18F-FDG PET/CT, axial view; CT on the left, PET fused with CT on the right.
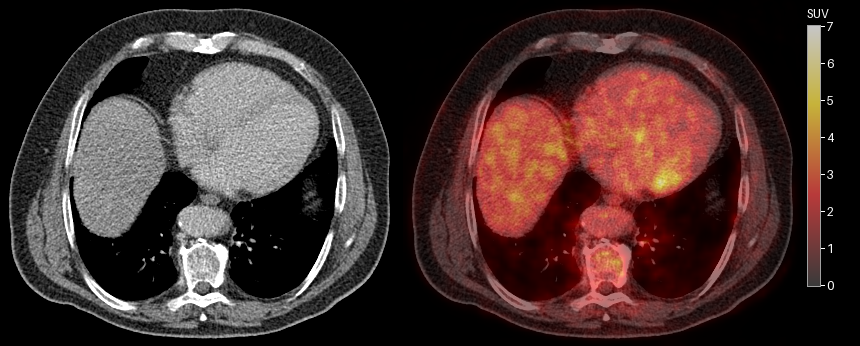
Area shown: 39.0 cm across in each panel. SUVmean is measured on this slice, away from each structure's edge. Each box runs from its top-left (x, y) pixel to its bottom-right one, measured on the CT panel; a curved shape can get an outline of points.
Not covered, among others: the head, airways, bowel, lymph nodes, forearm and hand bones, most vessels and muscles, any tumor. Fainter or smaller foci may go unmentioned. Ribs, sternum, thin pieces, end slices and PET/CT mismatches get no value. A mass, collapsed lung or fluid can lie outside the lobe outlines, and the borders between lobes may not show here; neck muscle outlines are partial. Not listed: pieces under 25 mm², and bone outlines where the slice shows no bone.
Lower chest and upper abdomen.
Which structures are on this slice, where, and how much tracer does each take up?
[{"structure": "liver", "location": "(73, 98) to (165, 235)", "uptake": "SUVmean 3.0"}, {"structure": "left lower lobe", "location": "(229, 171) to (335, 297)", "uptake": "SUVmean 0.8"}, {"structure": "right lower lobe", "location": "(73, 173) to (195, 300) and (70, 196) to (74, 206)", "uptake": "SUVmean 0.8"}, {"structure": "right middle lobe", "location": "outline (135, 58) (146, 58) (137, 86) (96, 101) (86, 114) (96, 90) (107, 76) (122, 62)", "uptake": "SUVmean 0.1"}, {"structure": "left upper lobe", "location": "(304, 141) to (337, 181)"}, {"structure": "myocardium", "location": "outline (296, 93) (314, 107) (319, 118) (319, 138) (314, 149) (299, 172) (286, 183) (268, 190) (247, 189) (244, 182) (274, 175) (300, 152) (312, 130) (309, 113) (299, 104) (281, 104) (242, 129) (227, 129) (221, 126) (221, 122) (259, 99)", "uptake": "SUVmean 2.6"}, {"structure": "left atrium", "location": "(195, 147) to (245, 189)", "uptake": "SUVmean 2.7"}, {"structure": "right atrium", "location": "(166, 93) to (205, 163)", "uptake": "SUVmean 2.5"}, {"structure": "left ventricle", "location": "(219, 105) to (311, 180)", "uptake": "SUVmean 2.7"}, {"structure": "right ventricle", "location": "(192, 64) to (295, 123)", "uptake": "SUVmean 2.4"}, {"structure": "aorta", "location": "(178, 207) to (228, 235)", "uptake": "SUVmean 2.3"}, {"structure": "left deep back muscles", "location": "(209, 305) to (255, 321)", "uptake": "SUVmean 1.2"}, {"structure": "right deep back muscles", "location": "(155, 305) to (197, 323)", "uptake": "SUVmean 1.3"}, {"structure": "sternum", "location": "(190, 37) to (221, 52)"}, {"structure": "vertebrae (parts of two levels)", "location": "(167, 239) to (234, 311) and (201, 313) to (205, 320)", "uptake": "SUVmean 2.8"}, {"structure": "right ribs", "location": "outline (82, 96) (86, 96) (85, 107) (81, 113) (71, 160) (66, 166) (73, 118) and (62, 195) to (72, 247) and outline (86, 276) (113, 298) (128, 302) (134, 307) (119, 309) (102, 300) (90, 287)"}, {"structure": "left ribs", "location": "(295, 64) to (306, 77) and (332, 110) to (343, 154) and (335, 176) to (345, 212) and outline (330, 233) (331, 241) (322, 264) (305, 289) (293, 298) (303, 287)"}]